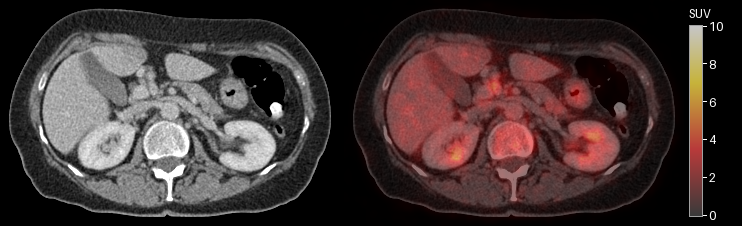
FDG PET/CT, axial view; left: CT; right: fused PET/CT.
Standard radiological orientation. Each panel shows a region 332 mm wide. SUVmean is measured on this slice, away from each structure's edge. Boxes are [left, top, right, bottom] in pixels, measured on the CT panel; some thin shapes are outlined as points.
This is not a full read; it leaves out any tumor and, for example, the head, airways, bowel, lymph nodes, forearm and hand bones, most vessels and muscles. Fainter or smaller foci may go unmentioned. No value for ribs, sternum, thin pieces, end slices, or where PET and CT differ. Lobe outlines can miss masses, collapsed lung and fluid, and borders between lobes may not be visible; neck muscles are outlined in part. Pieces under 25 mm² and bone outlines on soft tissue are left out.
Abdomen.
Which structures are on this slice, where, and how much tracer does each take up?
Anatomy and uptake:
Gallbladder: [82, 53, 122, 98]; mean SUV 1.8
Left kidney: [219, 120, 275, 170]; mean SUV 2.7
Right kidney: [77, 122, 135, 169]; mean SUV 2.5
Liver: [42, 53, 109, 153] and [90, 45, 146, 75] and [165, 53, 215, 79]; mean SUV 2.0
Pancreas: [177, 82, 221, 115]; mean SUV 1.9
Stomach with its contents: [220, 76, 244, 105]; mean SUV 2.6
Aorta: [160, 100, 179, 119]; mean SUV 2.1
IVC: [133, 102, 150, 113]
Portal or splenic vein: [133, 85, 152, 98] and [187, 94, 196, 102]
Left paraspinal muscles: [176, 170, 244, 202]; mean SUV 0.7
Right paraspinal muscles: [93, 176, 164, 204]; mean SUV 0.8
Left psoas muscle: [194, 139, 204, 158]
Right psoas muscle: [133, 142, 141, 161]
Vertebra: [143, 120, 189, 158] and [156, 166, 182, 199]; mean SUV 3.1
Right ribs: [39, 76, 45, 89] and [39, 126, 47, 142] and [68, 165, 81, 175]
Left ribs: [302, 117, 309, 132] and [262, 163, 275, 173]
On PET there is increased uptake at [242, 132, 256, 140], in or next to the left kidney (SUV up to 4.7 here). Increased uptake in or close to the right kidney lies at [107, 146, 117, 160]; SUV up to 5.6 here.